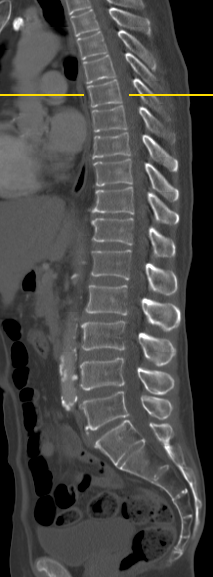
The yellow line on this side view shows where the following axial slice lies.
The line runs through the body of T7.
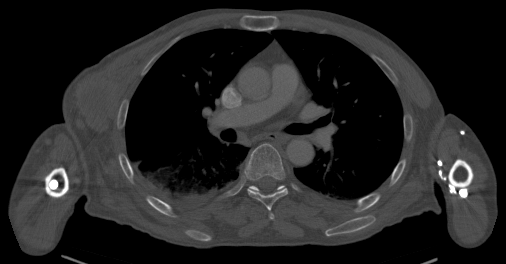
CT, axial slice, bone window.
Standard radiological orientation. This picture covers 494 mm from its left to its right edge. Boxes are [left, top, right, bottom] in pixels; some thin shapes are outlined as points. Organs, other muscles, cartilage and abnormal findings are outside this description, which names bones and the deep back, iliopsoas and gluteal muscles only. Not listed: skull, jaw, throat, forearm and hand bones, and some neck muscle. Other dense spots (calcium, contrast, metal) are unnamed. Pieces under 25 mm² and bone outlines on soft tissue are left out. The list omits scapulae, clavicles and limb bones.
The T7 vertebra is at [245, 144, 285, 180] and [248, 189, 287, 209]. Part of T8: [249, 186, 257, 191]. Left rib 4: [371, 53, 396, 83]. The left rib 5 is at [403, 114, 411, 139]. Left rib 6: [391, 160, 405, 185]. Left rib 7 at [357, 194, 379, 211]. Right rib 4: [141, 35, 180, 74]. Right rib 5 at [117, 100, 128, 126]. Right rib 6 at [118, 154, 133, 182]. The right rib 7 is at [146, 195, 174, 216]. Right rib 8: [227, 175, 246, 195]. The sternum is at [241, 15, 277, 30]. The left paraspinal muscles are at [275, 198, 314, 223]. The right paraspinal muscles are at [221, 200, 264, 226].